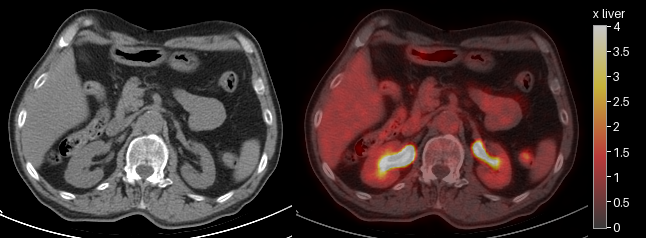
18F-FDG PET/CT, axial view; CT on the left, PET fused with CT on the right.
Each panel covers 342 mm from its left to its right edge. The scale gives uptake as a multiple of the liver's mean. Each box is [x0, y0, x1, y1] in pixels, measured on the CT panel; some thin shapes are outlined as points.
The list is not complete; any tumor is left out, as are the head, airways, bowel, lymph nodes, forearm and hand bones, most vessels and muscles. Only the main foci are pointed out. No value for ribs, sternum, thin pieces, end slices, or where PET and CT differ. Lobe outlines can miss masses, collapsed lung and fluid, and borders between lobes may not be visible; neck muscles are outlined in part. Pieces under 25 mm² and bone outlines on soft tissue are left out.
The slice passes through the abdomen.
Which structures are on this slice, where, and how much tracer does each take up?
Anatomy and uptake:
Left kidney: [181, 143, 214, 188]; mean uptake 1.2 times the liver's
Right kidney: [64, 141, 107, 187]; mean uptake 1.6 times the liver's
Liver: [23, 50, 89, 168]; here 1.0 times the whole liver's mean
Pancreas: [115, 76, 143, 116]; mean uptake 0.9 times the liver's
Spleen: [233, 139, 259, 180]; mean uptake 0.8 times the liver's
Stomach: [112, 46, 198, 72]; mean uptake 0.7 times the liver's
Aorta: [138, 108, 163, 132]; mean uptake 0.8 times the liver's
Inferior vena cava: [121, 116, 131, 127]
Left deep back muscles: [149, 187, 204, 219]; mean uptake 0.3 times the liver's
Right deep back muscles: [79, 187, 135, 211]; mean uptake 0.4 times the liver's
Left psoas: [170, 157, 174, 171]
Right psoas: [117, 155, 121, 167]
Vertebra: [123, 135, 171, 187]; mean uptake 0.6 times the liver's
Right ribs: [35, 74, 45, 87] and [18, 110, 25, 125] and [27, 163, 37, 179] and [97, 183, 108, 189] and [60, 192, 73, 198]
Left ribs: [264, 110, 271, 123] and [259, 154, 266, 171] and [217, 192, 232, 201] and [189, 195, 203, 199]
On PET there is increased uptake at [175, 140, 205, 169], in or next to the left kidney (peak above 4 times the liver's mean, the top of the scale). On PET there is increased uptake at [81, 145, 119, 177], in or next to the right kidney (peak above 4 times the liver's mean, the top of the scale).